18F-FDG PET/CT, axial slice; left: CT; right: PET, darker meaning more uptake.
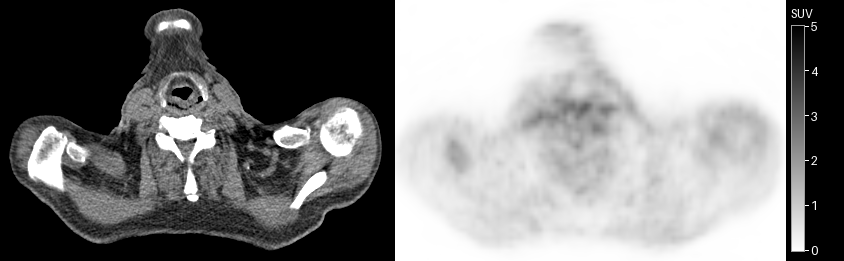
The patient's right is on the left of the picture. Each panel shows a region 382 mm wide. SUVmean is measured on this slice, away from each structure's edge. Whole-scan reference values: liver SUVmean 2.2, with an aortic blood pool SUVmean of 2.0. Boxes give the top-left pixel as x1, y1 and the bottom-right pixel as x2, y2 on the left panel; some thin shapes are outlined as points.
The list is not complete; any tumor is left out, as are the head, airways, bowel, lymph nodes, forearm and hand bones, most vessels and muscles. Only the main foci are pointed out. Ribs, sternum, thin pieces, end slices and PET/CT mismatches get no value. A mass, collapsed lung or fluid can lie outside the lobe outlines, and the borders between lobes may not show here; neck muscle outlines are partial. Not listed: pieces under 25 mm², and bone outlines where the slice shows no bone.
Level of the middle cervical spine.
On this slice:
Left paraspinal muscles (part): x1=198 y1=155 x2=222 y2=191; mean SUV 1.1
Right paraspinal muscles (part): x1=154 y1=159 x2=180 y2=191; mean SUV 1.3
Left clavicle: x1=274 y1=127 x2=310 y2=148; mean SUV 0.7
Right clavicle: x1=66 y1=143 x2=84 y2=160
Left humerus: x1=319 y1=109 x2=361 y2=156; mean SUV 1.1
Left scapula: outline 319,171 325,171 328,175 327,179 309,193 297,207 293,207 293,202 306,182; mean SUV 0.7
Right scapula: x1=29 y1=127 x2=66 y2=187; mean SUV 0.9
Cervical vertebrae (parts of three levels): x1=160 y1=115 x2=200 y2=131 and outline 197,121 200,121 200,132 214,130 214,143 198,149 191,160 197,136 174,137 166,127 174,127 178,132 188,132 197,125 and x1=155 y1=133 x2=183 y2=160 and x1=184 y1=170 x2=197 y2=200; mean SUV 1.5